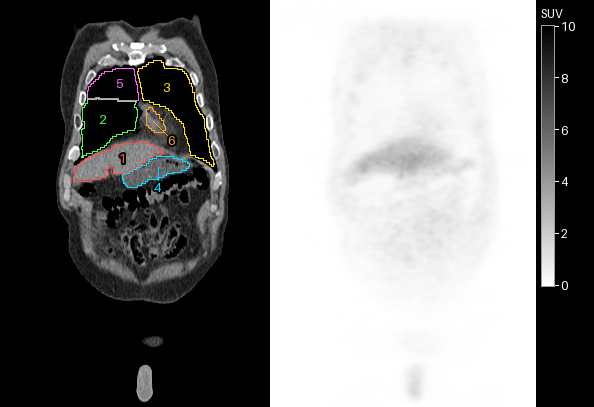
18F-FDG PET/CT, coronal view; CT on the left, PET in inverted gray scale on the right.
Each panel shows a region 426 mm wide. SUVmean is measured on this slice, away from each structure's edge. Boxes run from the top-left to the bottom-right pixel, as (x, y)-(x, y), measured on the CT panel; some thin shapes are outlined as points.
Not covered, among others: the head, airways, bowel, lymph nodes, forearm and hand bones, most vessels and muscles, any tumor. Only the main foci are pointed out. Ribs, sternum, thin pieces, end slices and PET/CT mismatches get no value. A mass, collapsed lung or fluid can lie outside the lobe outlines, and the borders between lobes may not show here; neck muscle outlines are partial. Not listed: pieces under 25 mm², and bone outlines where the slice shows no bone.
The plane lies in the front part of the trunk.
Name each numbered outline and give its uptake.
1: liver, SUVmean 2.3
2: right middle lobe, SUVmean 0.3, well below the liver
3: left upper lobe, SUVmean 0.3, well below the liver
4: stomach, SUVmean 1.6, below the liver
5: right upper lobe, SUVmean 0.3, well below the liver
6: right ventricle, SUVmean 1.0, below the liver
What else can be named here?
Gallbladder: (73, 182)-(79, 183)
Sternum: (128, 43)-(145, 65)
Right ribs: (85, 71)-(95, 82) and (79, 92)-(86, 104) and (74, 116)-(81, 127) and (70, 146)-(78, 153)
Left ribs: (172, 60)-(182, 67) and (190, 73)-(196, 85) and (196, 94)-(202, 106) and (206, 116)-(211, 130) and (210, 143)-(218, 157) and (215, 173)-(219, 175)